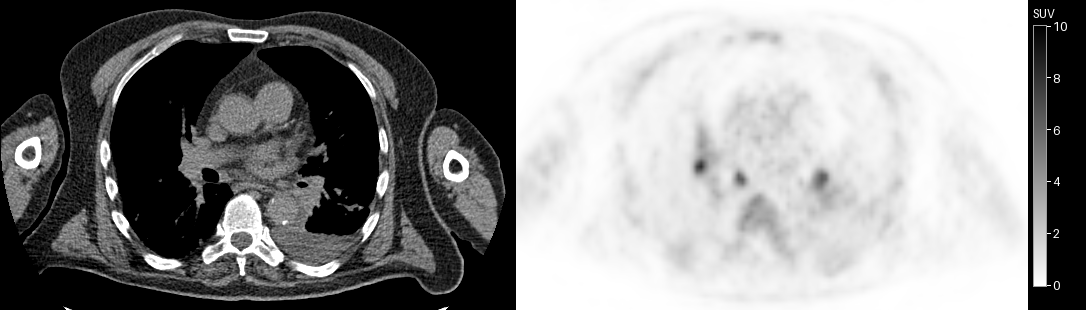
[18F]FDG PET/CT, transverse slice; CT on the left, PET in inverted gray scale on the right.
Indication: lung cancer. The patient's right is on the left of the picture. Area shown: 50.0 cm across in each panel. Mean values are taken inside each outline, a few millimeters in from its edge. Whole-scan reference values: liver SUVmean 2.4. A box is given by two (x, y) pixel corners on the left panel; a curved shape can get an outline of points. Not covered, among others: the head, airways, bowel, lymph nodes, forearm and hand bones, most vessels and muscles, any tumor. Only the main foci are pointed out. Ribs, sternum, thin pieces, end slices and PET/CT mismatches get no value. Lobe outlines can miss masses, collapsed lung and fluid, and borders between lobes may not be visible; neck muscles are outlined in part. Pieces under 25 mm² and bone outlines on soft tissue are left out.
Chest.
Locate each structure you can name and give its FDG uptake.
On this slice:
Left lower lobe: (305, 177)-(376, 235); SUVmean 1.2, below the liver
Right lower lobe: (120, 174)-(231, 257); SUVmean 1.1, below the liver
Right middle lobe: (123, 103)-(202, 174); SUVmean 0.8, well below the liver
Left upper lobe: (258, 46)-(379, 180); SUVmean 0.5, well below the liver
Right upper lobe: outline (183, 41) (248, 44) (251, 48) (216, 81) (203, 102) (182, 108) (143, 103) (134, 109) (122, 127) (126, 139) (151, 169) (170, 176) (120, 182) (111, 137) (121, 92) (141, 67); SUVmean 0.4, well below the liver
Left atrium: (243, 146)-(276, 171)
Aorta: (218, 95)-(259, 133) and (268, 192)-(297, 223); SUVmean 1.6, below the liver
Main pulmonary artery: (255, 81)-(293, 122); SUVmean 1.4, below the liver
Pulmonary artery: (191, 151)-(227, 171)
Left deep back muscles: (248, 258)-(282, 280); SUVmean 0.8
Right deep back muscles: (194, 257)-(236, 279); SUVmean 0.8
Left humerus: (443, 150)-(468, 182); SUVmean 0.7
Right humerus: (15, 137)-(41, 168); SUVmean 1.2
Sternum: (228, 29)-(267, 42)
Vertebrae (parts of two levels): outline (240, 195) (247, 195) (256, 203) (260, 214) (259, 240) (276, 258) (276, 265) (266, 262) (254, 251) (243, 251) (254, 240) (248, 231) (243, 230) (230, 235) (230, 243) (237, 251) (224, 251) (211, 262) (204, 262) (204, 252) (226, 236) (223, 227) (226, 206) and (237, 257)-(245, 274); SUVmean 3.0
Right ribs: outline (153, 50) (157, 54) (146, 61) (127, 80) (112, 105) (115, 92) (123, 77) and (101, 141)-(110, 167) and (106, 178)-(116, 200) and (113, 212)-(129, 238) and (217, 227)-(223, 234) and (146, 254)-(180, 268)
Left ribs: (349, 65)-(373, 97) and (380, 129)-(387, 152) and (377, 173)-(387, 196) and (361, 214)-(377, 241) and (263, 228)-(282, 259) and (292, 262)-(336, 275)
Focal uptake in the chest, right of the midline, next to the right middle lobe and the pulmonary artery, at (177, 133)-(191, 175): peak SUV 8.1 in this picture. Focal uptake in the chest, left of the midline, next to the left upper lobe, at (296, 169)-(314, 200): peak SUV 6.3 in this picture. Focal uptake in the chest, right of the midline, next to the right lower lobe, at (218, 170)-(230, 186): peak SUV 6.3 in this picture.